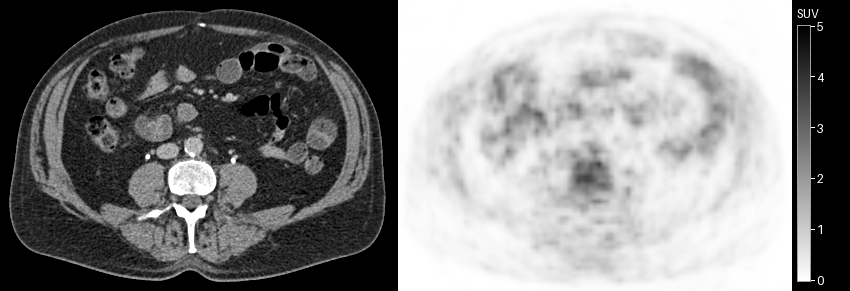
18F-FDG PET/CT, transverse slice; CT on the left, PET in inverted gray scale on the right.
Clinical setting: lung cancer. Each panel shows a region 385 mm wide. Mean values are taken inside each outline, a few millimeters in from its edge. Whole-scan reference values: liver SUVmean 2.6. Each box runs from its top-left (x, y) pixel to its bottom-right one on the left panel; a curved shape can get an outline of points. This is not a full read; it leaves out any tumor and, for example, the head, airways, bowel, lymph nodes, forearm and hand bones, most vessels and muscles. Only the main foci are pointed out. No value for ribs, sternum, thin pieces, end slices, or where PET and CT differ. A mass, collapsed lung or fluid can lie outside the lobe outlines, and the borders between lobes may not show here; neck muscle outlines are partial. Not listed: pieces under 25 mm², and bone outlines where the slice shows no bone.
Abdomen.
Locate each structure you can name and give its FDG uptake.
Aorta (184, 136) to (203, 155): mean SUV 1.8, below the liver. IVC (156, 143) to (178, 158): mean SUV 1.3, below the liver. Left paraspinal muscles, (198, 218) to (258, 262), mean SUV 0.8. The right paraspinal muscles are at (124, 220) to (184, 259), mean SUV 0.8. Left psoas muscle, (219, 164) to (254, 206), mean SUV 0.9. Right psoas muscle, (130, 163) to (164, 205), mean SUV 0.8. Vertebra, (168, 160) to (215, 194) and outline (176, 206) (185, 209) (190, 214) (197, 209) (205, 208) (204, 216) (199, 217) (193, 223) (192, 243) (195, 251) (192, 253) (188, 226) (185, 218) (177, 214) and (142, 211) to (161, 217), mean SUV 2.7.